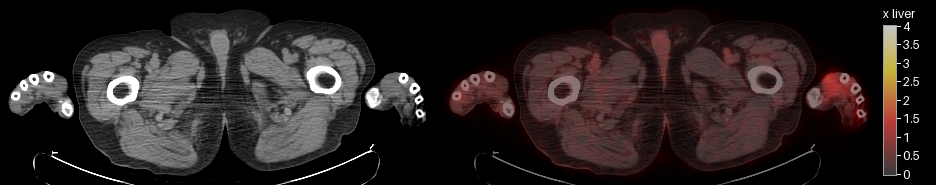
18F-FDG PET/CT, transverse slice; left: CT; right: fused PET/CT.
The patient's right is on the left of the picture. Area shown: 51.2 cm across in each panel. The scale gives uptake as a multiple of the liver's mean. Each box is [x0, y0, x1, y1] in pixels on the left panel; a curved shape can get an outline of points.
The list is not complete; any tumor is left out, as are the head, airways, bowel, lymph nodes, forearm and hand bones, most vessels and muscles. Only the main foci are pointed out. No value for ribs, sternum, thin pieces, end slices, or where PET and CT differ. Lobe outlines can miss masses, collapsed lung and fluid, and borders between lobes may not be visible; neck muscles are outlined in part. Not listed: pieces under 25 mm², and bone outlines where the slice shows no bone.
Level of the upper thighs, below the pelvic bones.
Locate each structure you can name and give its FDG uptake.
Left gluteus maximus, [260, 100, 331, 159], about 0.3 x liver. Right gluteus maximus, [119, 113, 191, 164], about 0.3 x liver. The left femur is at [307, 66, 340, 94], about 0.2 x liver. Right femur [107, 76, 138, 105]: about 0.3 x liver.